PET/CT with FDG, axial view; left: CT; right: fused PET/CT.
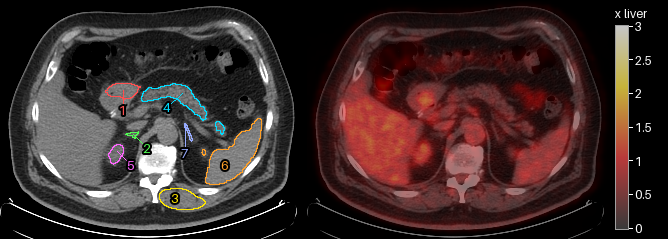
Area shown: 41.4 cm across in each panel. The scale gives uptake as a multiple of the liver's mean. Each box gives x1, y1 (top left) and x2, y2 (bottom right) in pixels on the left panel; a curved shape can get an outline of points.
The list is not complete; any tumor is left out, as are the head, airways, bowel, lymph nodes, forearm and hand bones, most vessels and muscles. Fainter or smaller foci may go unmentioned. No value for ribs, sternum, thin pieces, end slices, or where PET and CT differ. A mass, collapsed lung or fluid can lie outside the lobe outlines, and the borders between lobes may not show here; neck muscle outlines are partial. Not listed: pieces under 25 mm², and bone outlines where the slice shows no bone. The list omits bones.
Abdomen.
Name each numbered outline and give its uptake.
1: stomach, mean uptake 0.8 times the liver's
2: right adrenal gland
3: left deep back muscles, mean uptake 0.4 times the liver's
4: pancreas, mean uptake 0.5 times the liver's
5: right kidney
6: spleen, mean uptake 0.8 times the liver's
7: left adrenal gland
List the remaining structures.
Liver: x1=39 y1=71 x2=115 y2=185; here 1.1 times the whole liver's mean
Aorta: x1=157 y1=123 x2=177 y2=144; mean uptake 0.8 times the liver's
Inferior vena cava: x1=126 y1=120 x2=146 y2=130
Portal and splenic vein: x1=130 y1=105 x2=148 y2=117 and x1=192 y1=121 x2=209 y2=135
Right deep back muscles: x1=102 y1=188 x2=150 y2=209; mean uptake 0.4 times the liver's